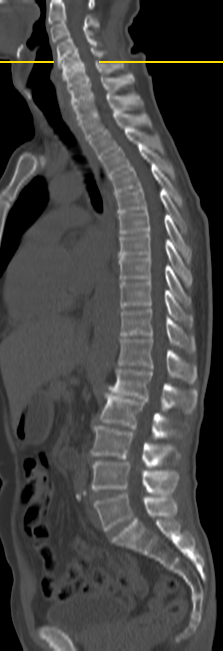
Sagittal CT along the spine; the yellow line, broken over the vertebra, marks the level of the next picture.
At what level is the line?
Level: C5.
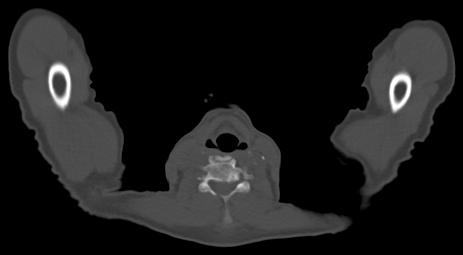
Axial CT, bone window.
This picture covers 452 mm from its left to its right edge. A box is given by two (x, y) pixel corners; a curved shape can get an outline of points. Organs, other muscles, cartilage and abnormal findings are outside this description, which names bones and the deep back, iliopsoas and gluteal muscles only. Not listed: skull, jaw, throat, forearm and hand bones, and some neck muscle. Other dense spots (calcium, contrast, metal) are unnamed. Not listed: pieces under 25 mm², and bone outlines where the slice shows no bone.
Structures:
- C5 vertebra: (198, 156)-(252, 194)
- Part of C6: (236, 181)-(249, 189) and (223, 191)-(232, 200)
- Left humerus: (388, 68)-(411, 114)
- Right humerus: (48, 60)-(71, 111)
- Left deep back muscles (part): (233, 199)-(249, 218)
- Right deep back muscles (part): (201, 204)-(214, 215)